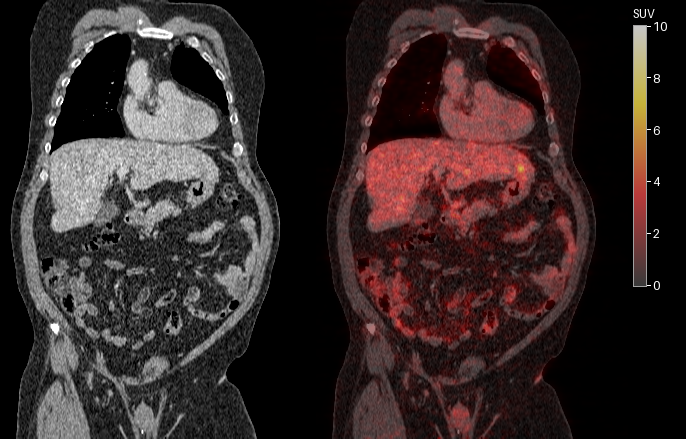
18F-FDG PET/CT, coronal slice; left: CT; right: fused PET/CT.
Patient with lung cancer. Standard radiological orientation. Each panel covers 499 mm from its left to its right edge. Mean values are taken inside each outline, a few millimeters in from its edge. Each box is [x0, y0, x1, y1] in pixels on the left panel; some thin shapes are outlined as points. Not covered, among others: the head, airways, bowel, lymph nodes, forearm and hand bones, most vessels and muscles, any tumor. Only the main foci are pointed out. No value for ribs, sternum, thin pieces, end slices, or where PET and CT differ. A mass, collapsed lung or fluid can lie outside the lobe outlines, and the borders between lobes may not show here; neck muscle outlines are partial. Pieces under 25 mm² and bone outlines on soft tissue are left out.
The plane lies in the front part of the trunk.
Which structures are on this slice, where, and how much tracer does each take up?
Outlined structures:
- Gallbladder: [94, 201, 117, 226]; SUVmean 1.4, below the liver
- Liver: [49, 139, 217, 232]; SUVmean 2.8
- Right lower lobe: outline 77,131 97,131 98,133 105,133 107,136 83,136 82,138 62,142 51,149 53,137 60,137
- Right middle lobe: [54, 94, 123, 136]; SUVmean 0.5, well below the liver
- Left upper lobe: [171, 43, 227, 113]; SUVmean 0.6, well below the liver
- Right upper lobe: [65, 36, 129, 97]; SUVmean 0.5, well below the liver
- Pancreas: [139, 199, 180, 230]; SUVmean 1.9, below the liver
- Stomach: [185, 176, 213, 207]; SUVmean 1.9; within 1 cm of its outline or inside it: peak SUV 6.0 in this picture
- Myocardium: [176, 99, 217, 138]; SUVmean 1.7, below the liver
- Right atrium: [120, 94, 152, 138]; SUVmean 1.7, below the liver
- Left ventricle: [194, 111, 212, 130]
- Right ventricle: [149, 84, 193, 143]; SUVmean 2.0, below the liver
- Aorta: [127, 60, 149, 98] and [149, 101, 152, 104]; SUVmean 1.7, below the liver
- Portal and splenic vein: [116, 167, 128, 177]
- Pulmonary artery: [158, 81, 170, 87]
- Right iliopsoas: [65, 341, 76, 367]
- Right ilium: [51, 323, 58, 333]
- Sternum: [140, 26, 171, 38]
- Right ribs: [104, 32, 114, 37] and [85, 41, 92, 52] and [71, 60, 79, 67] and [62, 79, 68, 85] and [56, 98, 62, 104] and [49, 116, 55, 125] and [45, 143, 50, 151] and [40, 171, 46, 179]
- Left ribs: [193, 38, 199, 46] and [202, 53, 211, 63] and [216, 69, 223, 80] and [226, 92, 231, 102] and [230, 114, 236, 123] and [233, 143, 241, 153]